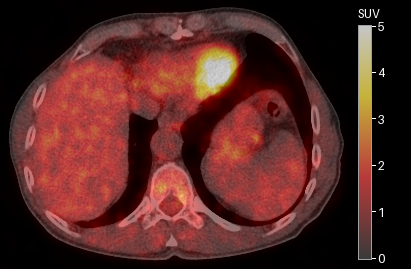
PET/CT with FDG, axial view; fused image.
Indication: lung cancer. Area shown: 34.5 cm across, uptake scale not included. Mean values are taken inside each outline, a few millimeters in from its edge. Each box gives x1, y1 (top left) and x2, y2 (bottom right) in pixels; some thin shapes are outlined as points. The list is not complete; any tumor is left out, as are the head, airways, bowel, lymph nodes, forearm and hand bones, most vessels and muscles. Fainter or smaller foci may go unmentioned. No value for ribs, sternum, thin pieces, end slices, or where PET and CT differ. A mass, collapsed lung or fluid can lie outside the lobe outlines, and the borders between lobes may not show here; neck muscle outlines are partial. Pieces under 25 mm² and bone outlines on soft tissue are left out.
Level of the lung bases and upper abdomen.
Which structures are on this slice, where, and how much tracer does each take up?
Liver, x1=34 y1=56 x2=128 y2=218, SUVmean about 1.7. The left lower lobe is at outline 269,79 301,81 304,87 310,109 310,171 306,183 308,152 294,113 281,92 273,88 257,89 238,101 211,130 207,149 200,158 199,172 205,188 223,209 249,221 265,223 241,225 212,211 198,194 183,157 185,139 181,127 189,118 207,109 212,98 228,87 231,90 245,89 and x1=288 y1=193 x2=302 y2=212, SUVmean about 0.4, well below the liver. The right lower lobe is at outline 132,115 156,121 156,129 148,141 151,160 142,197 133,211 116,222 81,226 80,221 90,221 107,212 128,186 129,121, SUVmean about 0.4, well below the liver. Left upper lobe x1=228 y1=33 x2=299 y2=89: SUVmean about 0.3, well below the liver. Spleen x1=205 y1=132 x2=304 y2=218: SUVmean about 1.3, below the liver. The stomach is at x1=215 y1=106 x2=261 y2=152, SUVmean about 1.7, similar to the liver. Myocardium x1=203 y1=47 x2=234 y2=91: peak over SUV 5, where the scale ends. Right ventricle x1=146 y1=44 x2=214 y2=91: SUVmean about 2.2, above the liver. The aorta is at x1=151 y1=129 x2=182 y2=158, SUVmean about 0.9, below the liver. Inferior vena cava, x1=131 y1=96 x2=159 y2=118, SUVmean about 1.0, below the liver. Left deep back muscles, x1=177 y1=224 x2=240 y2=249, SUVmean about 0.9. Right deep back muscles, x1=108 y1=224 x2=167 y2=248, SUVmean about 1.1. The sternum is at x1=171 y1=23 x2=191 y2=38. Vertebrae (parts of two levels), x1=141 y1=164 x2=202 y2=228 and x1=166 y1=235 x2=176 y2=245, SUVmean about 1.9. Right ribs at x1=72 y1=45 x2=87 y2=59 and x1=34 y1=86 x2=44 y2=108 and x1=26 y1=127 x2=34 y2=147 and x1=25 y1=167 x2=33 y2=190 and x1=118 y1=198 x2=149 y2=226 and x1=47 y1=212 x2=78 y2=235. The left ribs are at x1=287 y1=49 x2=296 y2=60 and x1=311 y1=107 x2=318 y2=132 and x1=312 y1=146 x2=319 y2=168 and x1=305 y1=179 x2=314 y2=199 and outline 196,197 208,210 237,227 237,229 227,228 216,222 207,213 196,210 194,208 and x1=266 y1=213 x2=293 y2=234.